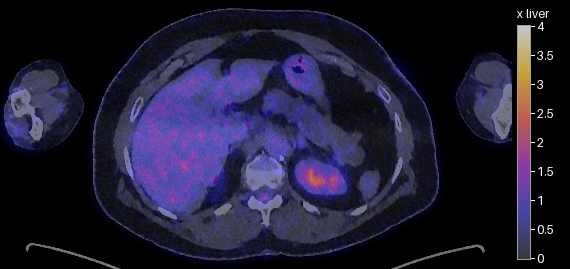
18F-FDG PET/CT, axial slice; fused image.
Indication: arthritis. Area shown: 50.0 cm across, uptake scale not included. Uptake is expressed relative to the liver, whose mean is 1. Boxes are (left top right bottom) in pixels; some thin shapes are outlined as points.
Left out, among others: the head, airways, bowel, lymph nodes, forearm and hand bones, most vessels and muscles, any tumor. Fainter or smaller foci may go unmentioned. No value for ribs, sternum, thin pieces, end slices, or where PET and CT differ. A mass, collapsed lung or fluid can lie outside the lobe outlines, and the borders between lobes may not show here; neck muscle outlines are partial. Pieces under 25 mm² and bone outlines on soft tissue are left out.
Abdomen.
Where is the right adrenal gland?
At (230 142 240 150).
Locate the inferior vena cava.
At (229 130 246 143).
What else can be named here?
Vertebrae (parts of two levels): (246 156 280 188) and (274 196 282 204) and (248 197 254 205) and (251 199 279 224)
Right humerus: (10 88 43 140); mean uptake 0.2 times the liver's
Left ribs: (378 86 390 102) and (395 112 400 130) and (392 157 402 182) and (303 202 317 210) and (351 205 365 215)
Left humerus: (491 84 511 137); mean uptake 0.1 times the liver's
Right ribs: (131 97 142 121) and (124 148 133 179) and (213 203 230 213) and (158 208 176 218)
Liver: (132 58 271 210); here 1.0 times the whole liver's mean
Left deep back muscles: (272 205 339 241); mean uptake 0.2 times the liver's
Left adrenal gland: (296 133 311 146)
Portal and splenic vein: (213 115 237 124) and (288 116 318 143)
Spleen: (361 173 378 196)
Stomach: (282 53 321 95); mean uptake 0.9 times the liver's
Pancreas: outline 269,88 301,96 339,130 355,136 364,153 361,163 339,160 335,149 315,137 311,130 284,110 272,109 264,114 262,96; mean uptake 0.5 times the liver's
Aorta: (262 131 289 155); mean uptake 0.9 times the liver's
Right deep back muscles: (191 209 259 245); mean uptake 0.2 times the liver's
Left kidney: (295 158 347 193); mean uptake 1.6 times the liver's
Increased uptake in or close to the left kidney lies at (308 170 323 185); peak uptake 2.8 times the liver's mean.